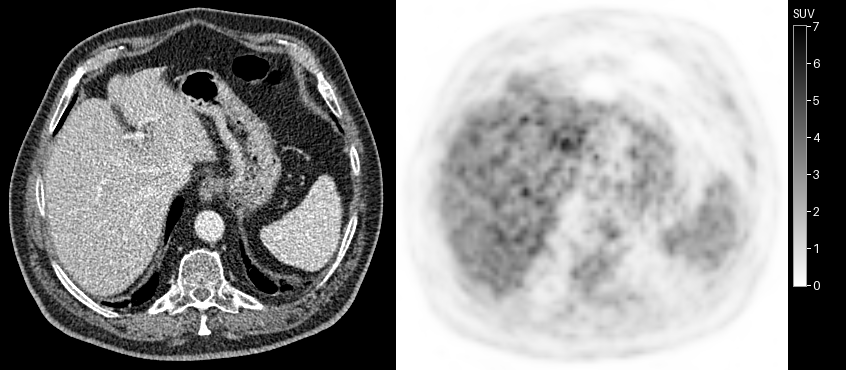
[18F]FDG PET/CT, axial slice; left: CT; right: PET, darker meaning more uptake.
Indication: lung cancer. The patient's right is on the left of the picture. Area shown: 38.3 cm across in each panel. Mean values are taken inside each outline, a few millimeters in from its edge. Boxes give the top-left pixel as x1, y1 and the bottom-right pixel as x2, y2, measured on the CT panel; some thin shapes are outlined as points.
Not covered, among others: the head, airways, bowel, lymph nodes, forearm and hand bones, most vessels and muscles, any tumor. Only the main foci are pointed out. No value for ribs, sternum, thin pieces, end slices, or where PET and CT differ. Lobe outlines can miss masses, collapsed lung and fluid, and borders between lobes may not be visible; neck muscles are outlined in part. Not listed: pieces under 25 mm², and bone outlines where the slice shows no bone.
Level of the lung bases and upper abdomen.
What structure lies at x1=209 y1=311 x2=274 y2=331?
Left deep back muscles, SUVmean about 1.0.
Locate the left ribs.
At x1=318 y1=81 x2=340 y2=116 and x1=350 y1=146 x2=359 y2=171 and outline 355,212 356,225 351,239 336,267 326,277 333,264 337,262 350,218 and x1=225 y1=285 x2=263 y2=308.
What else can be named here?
Aorta: x1=195 y1=211 x2=223 y2=240; SUVmean about 2.3
Right deep back muscles: x1=130 y1=311 x2=197 y2=336; SUVmean about 1.1
Stomach: x1=178 y1=69 x2=280 y2=213; SUVmean about 1.8
Portal and splenic vein: x1=127 y1=129 x2=145 y2=142
Left lower lobe: outline 241,249 252,267 263,277 275,284 286,284 289,290 269,294 253,287 247,280
Vertebrae (parts of two levels): x1=168 y1=249 x2=238 y2=314 and x1=199 y1=315 x2=209 y2=334; SUVmean about 2.3
Right lower lobe: x1=130 y1=275 x2=157 y2=305 and x1=167 y1=200 x2=182 y2=233 and x1=110 y1=301 x2=126 y2=307
Right middle lobe: x1=59 y1=109 x2=68 y2=122
Right ribs: x1=50 y1=86 x2=71 y2=130 and x1=36 y1=175 x2=43 y2=213 and outline 52,261 89,300 99,308 114,312 115,316 106,316 78,299 59,279 and outline 174,285 178,293 170,298 172,301 169,307 155,313 148,313 155,301 166,295
Spleen: x1=260 y1=175 x2=342 y2=271; SUVmean about 2.4
Inferior vena cava: x1=153 y1=169 x2=188 y2=202; SUVmean about 2.6
Liver: x1=44 y1=67 x2=214 y2=296; SUVmean about 2.9 away from the foci
There is a focus of increased uptake in the liver (peak SUV 6.1 in this picture), at x1=164 y1=138 x2=178 y2=151. There is a focus of increased uptake in the liver (peak SUV 4.7 in this picture), at x1=182 y1=130 x2=188 y2=134.